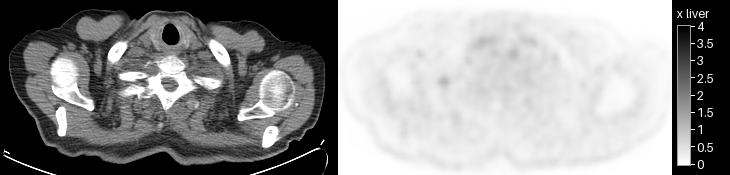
18F-FDG PET/CT, transverse slice; left: CT; right: PET, darker meaning more uptake.
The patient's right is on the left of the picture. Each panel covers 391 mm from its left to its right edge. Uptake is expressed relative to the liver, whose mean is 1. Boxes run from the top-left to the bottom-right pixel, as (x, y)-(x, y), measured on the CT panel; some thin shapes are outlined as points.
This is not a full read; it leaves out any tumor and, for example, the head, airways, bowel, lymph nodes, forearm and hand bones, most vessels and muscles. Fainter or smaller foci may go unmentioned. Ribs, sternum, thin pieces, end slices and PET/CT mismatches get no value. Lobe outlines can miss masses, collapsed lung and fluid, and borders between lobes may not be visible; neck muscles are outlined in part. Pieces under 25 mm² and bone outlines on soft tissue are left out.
The slice passes through the thoracic inlet.
Outlined structures:
Left thyroid lobe: (185, 32)-(191, 46)
Right thyroid lobe: (150, 32)-(158, 48)
Left deep back muscles: (168, 100)-(190, 125); mean uptake 0.4 times the liver's
Right deep back muscles: (135, 97)-(159, 122); mean uptake 0.4 times the liver's
Left clavicle: (211, 41)-(229, 66)
Right clavicle: (108, 42)-(125, 63)
Left humerus: (259, 71)-(294, 112); mean uptake 0.1 times the liver's
Right humerus: (51, 58)-(77, 87); mean uptake 0.2 times the liver's
Left scapula: (239, 100)-(274, 119) and (263, 126)-(278, 146); mean uptake 0.3 times the liver's
Right scapula: (52, 83)-(92, 109) and (56, 107)-(66, 135); mean uptake 0.4 times the liver's
Vertebrae (parts of three levels): (156, 56)-(184, 70) and (146, 71)-(194, 109) and (138, 87)-(153, 98) and (190, 101)-(197, 106); mean uptake 0.6 times the liver's
Right ribs: (120, 72)-(145, 80) and (127, 87)-(138, 92)
Left rib: (195, 78)-(218, 88)